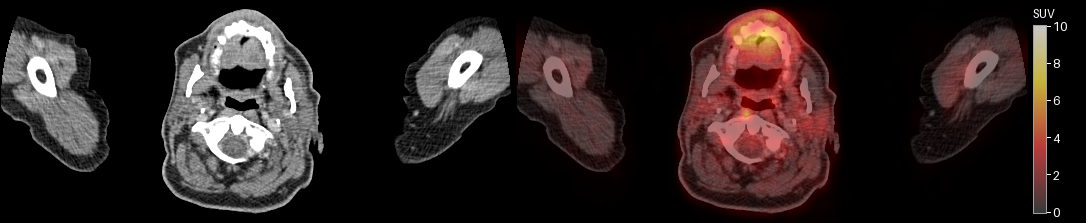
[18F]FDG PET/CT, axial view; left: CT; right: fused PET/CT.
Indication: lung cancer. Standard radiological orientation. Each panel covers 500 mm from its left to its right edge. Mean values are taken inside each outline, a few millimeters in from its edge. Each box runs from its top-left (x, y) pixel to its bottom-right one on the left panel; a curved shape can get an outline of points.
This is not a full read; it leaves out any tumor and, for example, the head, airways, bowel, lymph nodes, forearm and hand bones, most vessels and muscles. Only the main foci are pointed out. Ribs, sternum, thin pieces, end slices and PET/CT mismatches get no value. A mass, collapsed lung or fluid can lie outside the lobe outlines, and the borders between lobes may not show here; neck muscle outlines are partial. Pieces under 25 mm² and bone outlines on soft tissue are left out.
Level of the upper cervical spine.
| Structure | Location | Uptake |
|---|---|---|
| left humerus | (448, 50) to (481, 87) | SUVmean about 0.9 |
| right humerus | (27, 56) to (56, 97) | SUVmean about 1.0 |
| cervical vertebrae (parts of two levels) | outline (235, 115) (262, 126) (271, 136) (264, 139) (262, 147) (257, 150) (251, 145) (255, 135) (246, 131) (248, 126) (237, 119) (229, 122) (227, 130) (214, 145) (229, 159) (242, 160) (229, 162) (217, 156) (206, 137) (192, 128) (198, 122) (210, 123) (215, 119) (231, 119) and (232, 120) to (242, 133) | SUVmean about 2.1 |
Increased uptake at the level of the upper neck, over 4 cm in front of the spine covers (211, 10) to (286, 84) (peak SUV 7.1 in this picture). A focus of increased uptake lies at the level of the upper neck, near the midline, next to the spine, at (221, 88) to (238, 119); peak SUV 5.9 in this picture. A focus of increased uptake lies at the level of the upper neck, left of the midline, in front of the spine, at (250, 85) to (265, 107); peak SUV 4.2 in this picture.